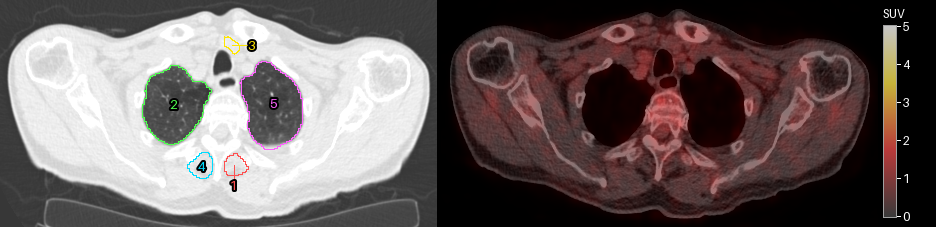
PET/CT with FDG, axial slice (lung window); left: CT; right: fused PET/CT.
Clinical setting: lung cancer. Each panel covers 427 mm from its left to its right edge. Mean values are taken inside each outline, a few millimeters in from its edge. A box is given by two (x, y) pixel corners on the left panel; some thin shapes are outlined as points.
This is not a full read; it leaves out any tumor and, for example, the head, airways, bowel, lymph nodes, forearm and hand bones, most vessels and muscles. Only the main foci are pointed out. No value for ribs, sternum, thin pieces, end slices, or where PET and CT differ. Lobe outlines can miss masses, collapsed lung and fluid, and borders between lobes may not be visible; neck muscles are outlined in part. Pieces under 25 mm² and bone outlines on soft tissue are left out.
The slice passes through the chest.
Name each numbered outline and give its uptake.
1: left deep back muscles, SUVmean 0.4
2: right upper lobe, SUVmean 0.2
3: left thyroid lobe
4: right deep back muscles, SUVmean 0.4
5: left upper lobe, SUVmean 0.2
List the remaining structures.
Right thyroid lobe: (208, 36)-(223, 45)
Left clavicle: (235, 22)-(270, 41); SUVmean 0.9
Right clavicle: (160, 25)-(192, 41); SUVmean 0.8
Left humerus: (359, 50)-(410, 102); SUVmean 0.3
Right humerus: (25, 37)-(79, 89); SUVmean 0.2
Left scapula: outline (356, 86) (373, 103) (367, 117) (355, 129) (342, 131) (322, 161) (306, 168) (304, 173) (289, 182) (279, 182) (271, 192) (270, 185) (278, 175) (290, 171) (296, 163) (319, 158) (330, 146) (340, 114); SUVmean 0.7
Right scapula: outline (80, 74) (85, 75) (98, 102) (109, 140) (121, 155) (126, 153) (149, 174) (154, 172) (156, 178) (162, 177) (163, 185) (156, 180) (140, 182) (133, 175) (129, 176) (121, 159) (108, 146) (103, 131) (98, 126) (89, 126) (71, 104) (66, 90); SUVmean 0.7
Vertebrae (parts of three levels): (207, 90)-(243, 112) and (209, 115)-(238, 137) and outline (206, 135) (214, 139) (216, 144) (226, 144) (232, 139) (240, 141) (237, 148) (223, 158) (217, 180) (215, 158) (203, 143) and (186, 147)-(200, 160) and (241, 155)-(248, 163); SUVmean 1.2
Right ribs: (148, 59)-(170, 73) and (135, 93)-(143, 106) and (202, 113)-(208, 123) and (141, 133)-(153, 143) and (164, 139)-(194, 158)
Left ribs: (272, 58)-(296, 78) and (303, 98)-(311, 114) and (241, 115)-(246, 128) and (289, 141)-(301, 153) and (245, 144)-(273, 166)